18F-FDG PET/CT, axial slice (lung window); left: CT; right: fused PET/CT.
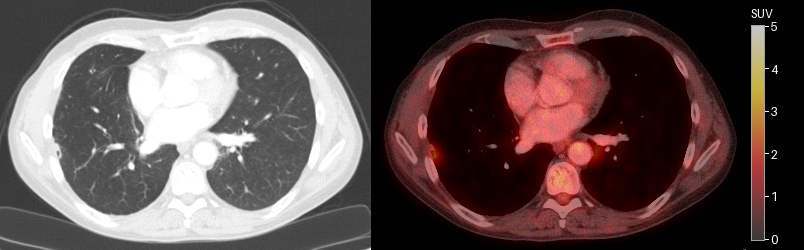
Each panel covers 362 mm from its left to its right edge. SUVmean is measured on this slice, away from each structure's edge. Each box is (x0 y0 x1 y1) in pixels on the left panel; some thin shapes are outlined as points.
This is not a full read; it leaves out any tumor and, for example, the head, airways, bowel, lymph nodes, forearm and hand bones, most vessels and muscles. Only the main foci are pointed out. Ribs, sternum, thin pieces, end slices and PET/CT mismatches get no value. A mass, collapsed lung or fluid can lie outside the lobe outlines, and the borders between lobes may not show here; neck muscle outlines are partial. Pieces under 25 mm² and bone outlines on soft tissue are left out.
Chest.
| Structure | Location | Uptake |
|---|---|---|
| left lower lobe | (206 77 315 210) | SUVmean 0.4 |
| right lower lobe | (52 68 178 214) | SUVmean 0.3 |
| right middle lobe | (69 44 144 79) | SUVmean 0.3 |
| left upper lobe | (206 37 305 124) | SUVmean 0.2 |
| myocardium | (192 72 233 105) | SUVmean 1.3 |
| left atrium | (149 101 210 142) | SUVmean 1.7 |
| right atrium | (126 65 159 116) | SUVmean 1.4 |
| left ventricle | (189 86 199 99) | - |
| right ventricle | (159 49 216 77) | SUVmean 1.3 |
| aorta | (162 75 188 104) and (192 141 216 165) | SUVmean 1.8 |
| left deep back muscles | (194 209 235 228) | SUVmean 0.7 |
| right deep back muscles | (145 211 182 228) | SUVmean 0.9 |
| left scapula | (319 141 343 169) | - |
| right scapula | (21 133 41 162) | - |
| sternum | (166 31 199 46) | - |
| vertebrae (parts of two levels) | (172 161 204 194) and (168 201 205 216) and (185 220 188 227) | SUVmean 2.1 |
| right ribs | (101 35 115 43) and (54 60 68 88) and (43 115 51 137) and (51 158 62 182) and (79 205 116 225) | - |
| left ribs | (255 30 264 34) and (299 57 312 77) and (316 103 324 124) and (308 145 318 168) and (265 192 293 217) | - |